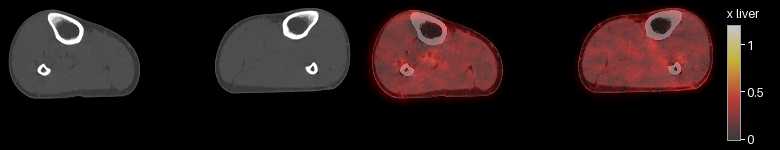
FDG PET/CT, transverse slice (bone window); left: CT; right: fused PET/CT.
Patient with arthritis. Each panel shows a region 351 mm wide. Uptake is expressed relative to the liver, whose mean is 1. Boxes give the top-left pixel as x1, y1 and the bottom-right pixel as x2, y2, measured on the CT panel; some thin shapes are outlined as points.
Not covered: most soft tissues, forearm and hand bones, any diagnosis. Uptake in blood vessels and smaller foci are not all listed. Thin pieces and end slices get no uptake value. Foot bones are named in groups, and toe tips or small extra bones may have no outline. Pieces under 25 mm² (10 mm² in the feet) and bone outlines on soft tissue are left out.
The slice passes through the lower legs.
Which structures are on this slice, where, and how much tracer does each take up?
Outlined structures:
- Left fibula: x1=306 y1=62 x2=317 y2=75
- Right fibula: x1=37 y1=63 x2=50 y2=75
- Left tibia: x1=281 y1=10 x2=319 y2=39; about 0.1 x liver
- Right tibia: x1=46 y1=11 x2=84 y2=44; about 0.1 x liver